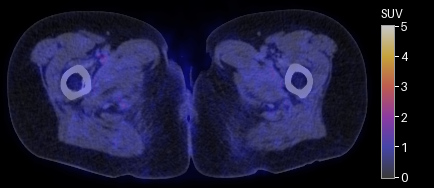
18F-FDG PET/CT, axial view; PET fused with CT.
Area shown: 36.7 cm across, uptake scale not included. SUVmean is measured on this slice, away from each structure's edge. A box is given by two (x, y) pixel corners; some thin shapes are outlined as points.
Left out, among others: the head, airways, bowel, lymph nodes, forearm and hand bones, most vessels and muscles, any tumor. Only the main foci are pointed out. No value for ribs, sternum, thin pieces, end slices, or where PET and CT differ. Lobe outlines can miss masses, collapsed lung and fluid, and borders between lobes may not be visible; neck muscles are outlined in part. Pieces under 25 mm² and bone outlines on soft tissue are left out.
Level of the upper thighs, below the pelvic bones.
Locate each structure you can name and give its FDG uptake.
| Structure | Location | Uptake |
|---|---|---|
| left gluteus maximus | (252, 105)-(321, 149) | SUVmean about 0.7 |
| right gluteus maximus | (58, 110)-(141, 153) | SUVmean about 0.7 |
| left femur | (285, 63)-(312, 97) | SUVmean about 0.7 |
| right femur | (61, 65)-(91, 99) | SUVmean about 0.7 |